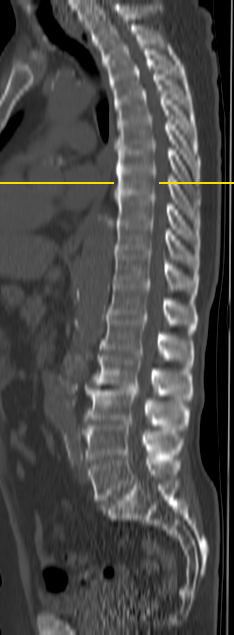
Sagittal CT along the spine; the yellow line, broken over the vertebra, marks the level of the next picture.
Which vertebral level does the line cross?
The line runs through the body of T8.
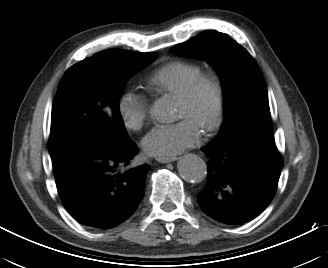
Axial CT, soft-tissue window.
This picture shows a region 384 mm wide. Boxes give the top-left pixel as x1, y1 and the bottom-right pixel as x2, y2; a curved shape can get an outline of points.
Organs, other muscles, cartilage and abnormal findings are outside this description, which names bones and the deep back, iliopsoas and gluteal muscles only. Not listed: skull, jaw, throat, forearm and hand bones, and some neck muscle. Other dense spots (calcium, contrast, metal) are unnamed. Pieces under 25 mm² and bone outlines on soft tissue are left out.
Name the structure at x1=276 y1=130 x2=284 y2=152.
Left 6th rib.
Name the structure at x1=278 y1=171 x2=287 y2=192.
Left 7th rib.
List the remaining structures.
T8 vertebra: x1=140 y1=170 x2=197 y2=229
Left 8th rib: outline 269,207 271,209 266,217 247,232 236,233 223,229 240,228 257,218
Right 8th rib: outline 61,209 85,231 92,234 101,234 101,236 89,237 78,232 63,218 59,211
Part of T7: x1=166 y1=223 x2=173 y2=232
Right deep back muscles: x1=126 y1=222 x2=164 y2=242
Right 4th rib: x1=71 y1=53 x2=79 y2=60
Left 4th rib: x1=237 y1=35 x2=255 y2=56
Left 5th rib: x1=269 y1=92 x2=277 y2=119
Sternum: x1=142 y1=30 x2=180 y2=50
Right 5th rib: x1=44 y1=103 x2=50 y2=138
Left scapula: x1=295 y1=156 x2=300 y2=161
Left deep back muscles: x1=175 y1=222 x2=211 y2=242
Right 6th rib: x1=43 y1=155 x2=51 y2=174
Right 7th rib: x1=47 y1=182 x2=56 y2=198